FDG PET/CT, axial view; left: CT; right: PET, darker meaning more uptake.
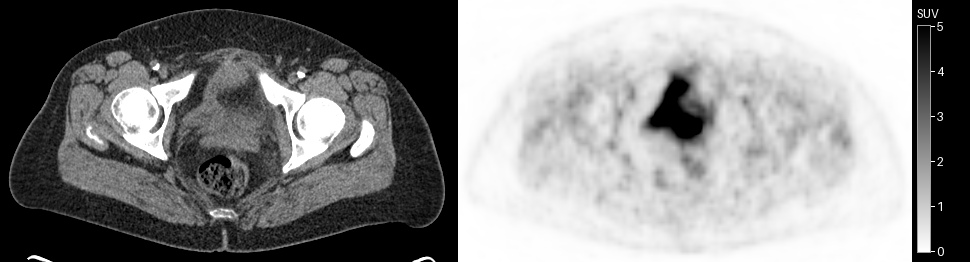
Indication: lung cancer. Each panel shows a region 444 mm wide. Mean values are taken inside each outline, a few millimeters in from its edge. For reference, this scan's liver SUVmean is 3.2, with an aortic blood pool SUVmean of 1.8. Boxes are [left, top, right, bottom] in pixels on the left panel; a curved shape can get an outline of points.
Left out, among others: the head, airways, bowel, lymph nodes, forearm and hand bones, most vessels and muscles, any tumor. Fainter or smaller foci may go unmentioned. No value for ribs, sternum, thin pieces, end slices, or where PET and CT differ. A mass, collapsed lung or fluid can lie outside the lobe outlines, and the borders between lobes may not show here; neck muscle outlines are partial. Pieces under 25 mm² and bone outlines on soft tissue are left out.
The slice passes through the pelvis.
| Structure | Location | Uptake |
|---|---|---|
| urinary bladder | [184, 66, 257, 125] | peak above SUV 5, the top of the scale |
| left femoral artery | [297, 66, 307, 76] | - |
| right femoral artery | [151, 60, 159, 70] | - |
| left femoral vein | [288, 72, 297, 82] | - |
| right femoral vein | [158, 66, 167, 78] | - |
| left gluteus maximus | [248, 146, 393, 225] | SUVmean 0.7 |
| right gluteus maximus | [61, 145, 197, 224] | SUVmean 0.8 |
| right gluteus medius | [69, 97, 93, 144] | SUVmean 1.3 |
| right gluteus minimus | [89, 119, 100, 134] | - |
| left iliopsoas | [303, 72, 344, 101] | SUVmean 1.0 |
| right iliopsoas | [120, 62, 148, 82] | SUVmean 1.1 |
| left hip bone around the acetabulum | outline 260,71 283,88 304,94 304,102 294,112 291,124 298,135 299,129 308,139 327,145 321,153 288,171 283,171 283,166 291,158 292,140 286,114 261,90 257,79 | SUVmean 1.4 |
| right hip bone around the acetabulum | outline 194,72 187,94 171,106 168,114 162,134 162,148 167,159 157,158 124,138 128,132 150,128 157,112 161,113 161,105 151,88 176,82 | SUVmean 1.3 |
| coccyx or lowest sacrum | [212, 208, 233, 216] | - |
| left femur | [297, 97, 346, 145] and [351, 120, 374, 155] | SUVmean 1.0 |
| right femur | [111, 87, 158, 134] and [87, 127, 102, 144] | SUVmean 1.0 |
On PET there is increased uptake at [192, 79, 244, 138], in or next to the urinary bladder (peak above SUV 5, the top of the scale).